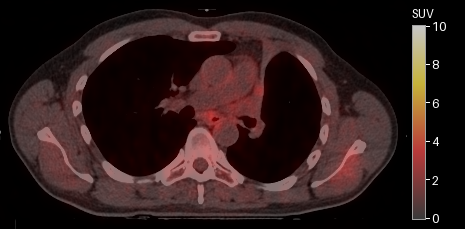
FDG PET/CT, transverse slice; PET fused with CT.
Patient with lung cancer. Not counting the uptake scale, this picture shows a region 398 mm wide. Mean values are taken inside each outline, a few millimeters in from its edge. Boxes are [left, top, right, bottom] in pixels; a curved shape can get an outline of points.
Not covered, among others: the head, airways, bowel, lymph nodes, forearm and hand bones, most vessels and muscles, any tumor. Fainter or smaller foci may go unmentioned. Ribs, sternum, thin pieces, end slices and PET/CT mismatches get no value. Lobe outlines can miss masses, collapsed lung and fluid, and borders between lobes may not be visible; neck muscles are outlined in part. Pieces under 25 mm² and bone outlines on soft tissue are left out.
Thoracic level.
Left lower lobe [227, 127, 307, 181]: SUVmean 0.5. Right lower lobe, [101, 117, 194, 175], SUVmean 0.5. Left upper lobe [261, 53, 320, 152]: SUVmean 0.3. The right upper lobe is at [83, 36, 233, 149], SUVmean 0.4. Aorta, [201, 56, 230, 83] and [214, 120, 239, 146], SUVmean 1.3. Pulmonary artery [187, 60, 254, 107]: SUVmean 1.4. Left deep back muscles, [206, 182, 245, 204], SUVmean 1.0. Right deep back muscles, [152, 180, 196, 203], SUVmean 0.9. Left scapula at outline 357,140 365,144 364,149 359,153 350,155 328,179 312,186 314,182 328,177 338,168 350,147. The right scapula is at outline 45,127 49,129 63,149 70,165 77,172 89,175 92,181 75,173 54,143 38,137 38,132. The sternum is at [189, 31, 220, 41]. The vertebrae (parts of two levels) are at outline 207,133 217,149 215,163 237,183 228,186 215,178 196,180 187,175 164,185 162,179 184,163 189,136 192,148 198,149 207,145 and [198, 186, 201, 203], SUVmean 1.6. Right ribs: [100, 40, 126, 61] and [77, 76, 86, 90] and [74, 102, 80, 116] and [81, 127, 89, 143] and outline 181,150 183,152 182,160 165,173 160,180 138,183 138,180 144,178 152,180 154,174 170,164 and [103, 162, 133, 183]. Left ribs at [298, 57, 316, 79] and [321, 97, 330, 115] and [320, 125, 327, 143] and [308, 151, 319, 169] and [218, 152, 244, 183] and [258, 177, 296, 190].